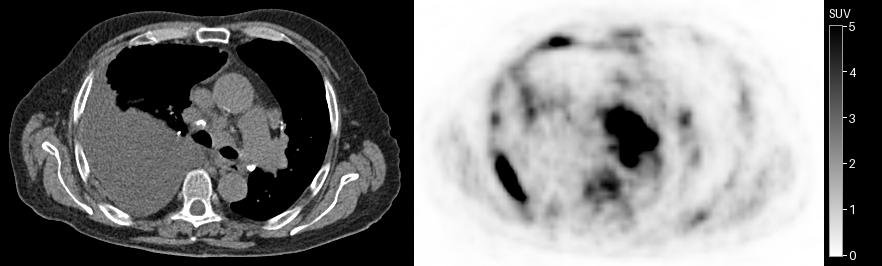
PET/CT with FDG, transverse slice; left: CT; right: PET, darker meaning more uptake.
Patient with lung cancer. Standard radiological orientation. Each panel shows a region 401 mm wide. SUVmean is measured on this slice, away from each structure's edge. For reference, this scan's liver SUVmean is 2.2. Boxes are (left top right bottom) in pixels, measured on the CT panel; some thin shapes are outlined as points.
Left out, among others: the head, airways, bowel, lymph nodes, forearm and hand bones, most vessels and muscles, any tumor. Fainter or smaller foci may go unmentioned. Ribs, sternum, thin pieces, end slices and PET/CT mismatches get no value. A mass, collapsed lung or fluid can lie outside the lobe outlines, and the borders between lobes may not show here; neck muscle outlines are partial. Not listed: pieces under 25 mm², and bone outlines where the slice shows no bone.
Thoracic level.
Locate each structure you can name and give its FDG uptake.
Lower lobe of the left lung, (230 170 305 219), mean SUV 0.7, well below the liver. Upper lobe of the left lung, (238 39 329 187), mean SUV 0.4, well below the liver. The aorta is at (213 74 252 113) and (218 171 246 201), mean SUV 1.4, below the liver. Pulmonary artery (240 108 276 166): mean SUV 1.1, below the liver. Left paraspinal muscles, (200 224 236 239), mean SUV 1.0. The right paraspinal muscles are at (160 220 191 238), mean SUV 0.9. The left scapula is at outline 352,173 356,174 357,177 341,187 334,205 328,212 311,224 291,233 296,227 309,224 328,208 334,201 342,177. The right scapula is at outline 44,142 48,142 56,148 60,161 59,172 64,184 75,198 91,209 91,213 76,202 61,183 58,177 57,159 43,148. Sternum at (196 28 229 42). The vertebra is at (164 170 223 226). Right ribs at outline 90,74 91,82 89,83 85,104 79,118 73,121 76,99 and (75 147 88 181) and (101 205 131 224). The left ribs are at (326 80 337 133) and (310 165 328 195) and (263 208 299 229).
Increased uptake in the chest, left of the midline, next to the pulmonary artery covers (183 102 246 170) (peak above the display maximum of SUV 5). There is a focus of increased uptake in the chest, right of the midline, next to a right rib (peak above the display maximum of SUV 5), at (81 151 114 205). Focal uptake in the chest, right of the midline, at (126 36 157 48): peak above the display maximum of SUV 5. A focus of increased uptake lies in the spine, at (187 179 203 192); SUV up to 4.9 here. Focal uptake in the chest, right of the midline, next to the spine, at (170 168 194 203): SUV up to 4.3 here. A focus of increased uptake lies in the chest, right of the midline, at (108 88 121 120); SUV up to 4.2 here. Uptake next to a vertebra can come from degenerative change or muscle, though infection, inflammation or a tumor can look alike.